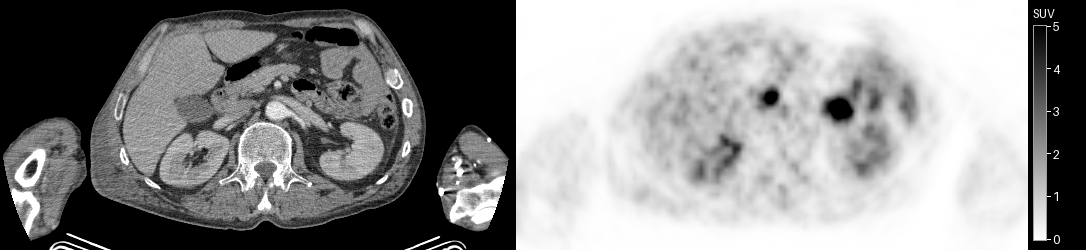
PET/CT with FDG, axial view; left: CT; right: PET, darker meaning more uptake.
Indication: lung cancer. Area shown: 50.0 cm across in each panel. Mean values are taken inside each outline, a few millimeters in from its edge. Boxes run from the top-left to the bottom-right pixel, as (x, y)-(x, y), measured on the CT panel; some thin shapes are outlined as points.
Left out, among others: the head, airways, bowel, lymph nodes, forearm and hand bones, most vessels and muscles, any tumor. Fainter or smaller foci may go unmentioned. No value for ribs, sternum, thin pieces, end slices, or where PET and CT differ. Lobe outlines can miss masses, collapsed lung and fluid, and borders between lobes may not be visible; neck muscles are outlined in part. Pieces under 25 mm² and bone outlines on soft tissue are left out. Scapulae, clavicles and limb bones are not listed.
The slice passes through the abdomen.
Structures:
- Gallbladder: (175, 96)-(210, 119); SUVmean 1.5, above the liver
- Left kidney: (320, 122)-(384, 179); SUVmean 2.1, above the liver
- Right kidney: (160, 131)-(228, 185); SUVmean 2.2, above the liver
- Liver: outline (221, 29) (274, 32) (276, 38) (253, 55) (236, 62) (221, 61) (208, 47) (211, 61) (223, 66) (222, 76) (202, 95) (174, 99) (177, 112) (187, 120) (187, 125) (165, 146) (154, 172) (151, 175) (140, 172) (129, 156) (123, 138) (124, 114) (132, 94) (146, 78) (155, 54) (167, 40) (188, 32) (203, 34); SUVmean 1.3
- Pancreas: (240, 63)-(299, 93); SUVmean 1.4, similar to the liver
- Stomach: (281, 51)-(294, 58)
- Aorta: (266, 102)-(287, 119); SUVmean 1.3, similar to the liver
- Inferior vena cava: (226, 99)-(251, 119); SUVmean 1.4, similar to the liver
- Left deep back muscles: (275, 185)-(344, 218); SUVmean 0.5
- Right deep back muscles: (186, 186)-(257, 219); SUVmean 0.7
- Left psoas: (295, 137)-(303, 167)
- Right psoas: (229, 151)-(234, 165)
- Vertebrae (parts of two levels): (220, 122)-(311, 190) and (269, 180)-(279, 187) and (258, 194)-(270, 209); SUVmean 0.9
- Right ribs: (115, 97)-(123, 119) and (120, 149)-(128, 164) and (146, 179)-(159, 188)
- Left ribs: (392, 74)-(402, 88) and (403, 99)-(411, 116) and (401, 142)-(410, 156) and (377, 177)-(387, 184)
Increased uptake in or close to the right kidney lies at (218, 146)-(222, 152); peak SUV 4.3 in this picture.
There is increased uptake at (310, 97)-(336, 120) and (247, 90)-(261, 104) (highest among them: peak above SUV 5, the top of the scale).